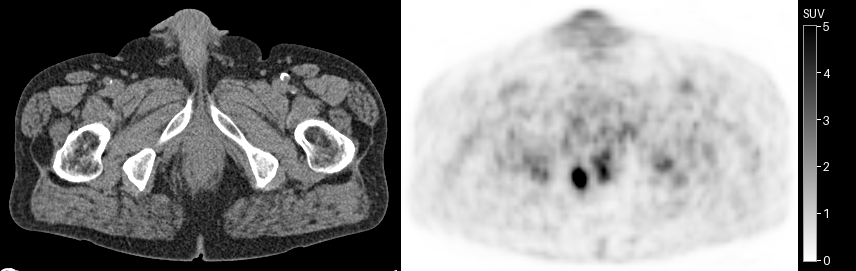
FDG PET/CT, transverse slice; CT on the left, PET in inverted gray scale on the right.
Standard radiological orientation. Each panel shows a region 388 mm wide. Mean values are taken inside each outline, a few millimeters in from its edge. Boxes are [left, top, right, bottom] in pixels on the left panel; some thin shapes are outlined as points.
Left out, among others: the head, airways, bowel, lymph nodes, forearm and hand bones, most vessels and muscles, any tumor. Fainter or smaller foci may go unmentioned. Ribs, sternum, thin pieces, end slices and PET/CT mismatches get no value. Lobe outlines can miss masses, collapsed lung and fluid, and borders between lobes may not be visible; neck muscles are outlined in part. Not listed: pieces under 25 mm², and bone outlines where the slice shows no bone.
The slice passes through the pelvis.
On this slice:
- Left gluteus maximus: [228, 182, 362, 236]; SUVmean about 0.8
- Right gluteus maximus: [38, 185, 179, 238]; SUVmean about 0.7
- Left iliopsoas: [296, 96, 316, 116]; SUVmean about 1.1
- Right iliopsoas: [83, 96, 107, 118]; SUVmean about 0.8
- Left inferior pubic (ischiopubic) ramus and ischium: outline 209,103 225,114 254,148 270,154 278,162 274,175 264,187 255,185 257,182 248,157 215,124; SUVmean about 2.1
- Right ischium: [123, 148, 154, 190]; SUVmean about 2.3
- Right pubic bone: outline 189,99 191,112 184,129 159,144 166,126 175,114 185,107; SUVmean about 2.1
- Left femur: [294, 119, 354, 172]; SUVmean about 0.9
- Right femur: [54, 122, 109, 181]; SUVmean about 0.9
Further areas of uptake in the abdomen or pelvis: [171, 168, 185, 187] and [198, 165, 205, 177]; highest among them: peak over SUV 5, where the scale ends.